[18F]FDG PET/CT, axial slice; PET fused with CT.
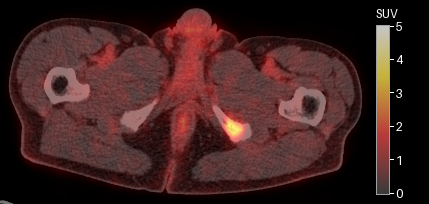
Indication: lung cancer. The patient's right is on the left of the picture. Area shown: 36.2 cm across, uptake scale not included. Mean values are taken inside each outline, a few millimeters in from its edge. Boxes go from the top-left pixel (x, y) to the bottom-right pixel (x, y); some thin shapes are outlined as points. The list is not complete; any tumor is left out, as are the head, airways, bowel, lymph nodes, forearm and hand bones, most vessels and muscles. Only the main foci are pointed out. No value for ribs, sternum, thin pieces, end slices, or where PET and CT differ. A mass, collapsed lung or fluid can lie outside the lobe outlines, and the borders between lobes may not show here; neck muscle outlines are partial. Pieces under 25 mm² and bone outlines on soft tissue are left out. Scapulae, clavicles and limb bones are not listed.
Pelvis.
Outlined structures:
- Left gluteus maximus: (196, 133) to (321, 181); mean SUV 0.5
- Right gluteus maximus: (45, 113) to (147, 172); mean SUV 0.5
- Left pelvic bone: (213, 104) to (251, 141); mean SUV 2.8
- Right pelvic bone: (122, 104) to (152, 131)